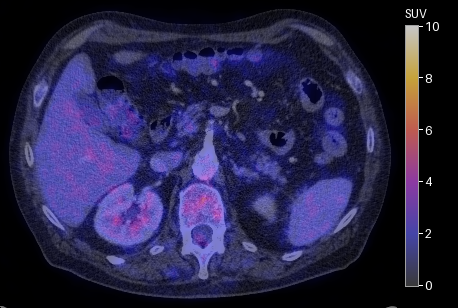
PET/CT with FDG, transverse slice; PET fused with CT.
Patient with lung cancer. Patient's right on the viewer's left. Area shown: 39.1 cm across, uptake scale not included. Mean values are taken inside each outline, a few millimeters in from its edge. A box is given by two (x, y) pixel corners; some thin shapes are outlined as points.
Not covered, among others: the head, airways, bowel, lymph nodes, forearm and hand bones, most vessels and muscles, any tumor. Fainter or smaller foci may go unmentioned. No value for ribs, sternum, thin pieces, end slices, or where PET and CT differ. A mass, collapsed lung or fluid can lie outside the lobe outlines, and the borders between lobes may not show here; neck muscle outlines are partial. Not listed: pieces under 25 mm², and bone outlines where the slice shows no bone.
Abdomen.
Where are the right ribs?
At (34, 91)-(43, 106) and (26, 142)-(33, 164) and (43, 205)-(63, 229) and (151, 245)-(162, 254) and (107, 256)-(123, 263).
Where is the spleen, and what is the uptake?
At (288, 178)-(351, 244); mean SUV 2.1.
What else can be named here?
Right kidney: (95, 184)-(162, 244); mean SUV 2.6
Aorta: (192, 151)-(217, 178); mean SUV 2.3
Liver: (35, 53)-(140, 226) and (113, 50)-(143, 64); mean SUV 2.2
Right paraspinal muscles: (128, 249)-(194, 278); mean SUV 1.0
Left kidney: (254, 194)-(276, 221)
Left adrenal: (232, 164)-(257, 178)
Pancreas: (177, 102)-(205, 135) and (251, 153)-(285, 183); mean SUV 1.8
Vertebrae (parts of two levels): (180, 184)-(225, 254) and (189, 242)-(217, 278); mean SUV 3.0
Left ribs: (348, 76)-(360, 90) and (368, 128)-(373, 150) and (334, 208)-(356, 232) and (243, 242)-(256, 250) and (283, 251)-(300, 260)
Left paraspinal muscles: (212, 245)-(278, 277); mean SUV 0.9
IVC: (151, 151)-(180, 170); mean SUV 2.0
Gallbladder: (76, 94)-(108, 130); mean SUV 2.2